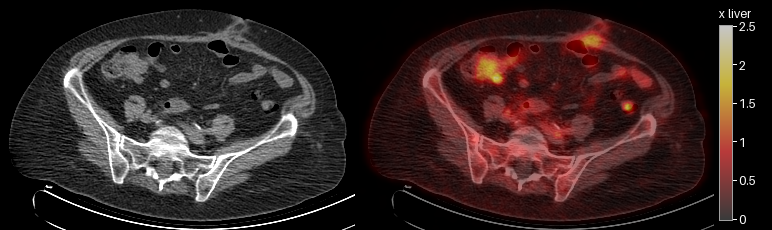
FDG PET/CT, transverse slice; left: CT; right: fused PET/CT.
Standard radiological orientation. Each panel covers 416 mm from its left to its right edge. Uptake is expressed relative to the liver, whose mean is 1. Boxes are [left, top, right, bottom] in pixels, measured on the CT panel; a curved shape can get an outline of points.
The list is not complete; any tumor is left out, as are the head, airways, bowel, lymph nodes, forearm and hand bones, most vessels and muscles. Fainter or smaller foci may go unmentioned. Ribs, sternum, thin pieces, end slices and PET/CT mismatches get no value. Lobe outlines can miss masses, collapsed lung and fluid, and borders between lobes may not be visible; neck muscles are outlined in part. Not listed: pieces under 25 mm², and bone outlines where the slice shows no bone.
The slice passes through the pelvis.
On this slice:
Left iliac artery: [197, 127, 208, 132]
Right iliac artery: [152, 109, 157, 113]
Left iliac vein: [181, 123, 204, 144]
Right iliac vein: [142, 110, 154, 123]
Left deep back muscles: [166, 181, 191, 195]; mean uptake 0.4 times the liver's
Right deep back muscles: [130, 172, 155, 190]; mean uptake 0.5 times the liver's
Left gluteus maximus: [218, 175, 246, 190]
Right gluteus maximus: [78, 140, 106, 169]; mean uptake 0.3 times the liver's
Left gluteus medius: outline 284,137 290,140 289,148 284,154 223,180 226,171 238,158; mean uptake 0.3 times the liver's
Right gluteus medius: outline 67,91 88,112 99,128 105,140 106,155 96,149 74,119 66,101; mean uptake 0.4 times the liver's
Left psoas: [209, 115, 232, 139]; mean uptake 0.4 times the liver's
Left iliacus: outline 263,134 254,143 243,148 228,152 220,151 223,147 232,143
Right psoas: [125, 97, 145, 120]; mean uptake 0.5 times the liver's
Right iliacus: [95, 106, 118, 127]
Left ilium: outline 288,114 296,122 292,135 263,143 237,156 227,164 207,198 202,201 196,199 196,182 199,176 207,173 217,158 253,146 270,135; mean uptake 0.5 times the liver's
Right ilium: outline 72,69 77,69 80,73 83,91 98,115 120,135 118,150 128,165 122,182 113,180 105,132 92,113 64,85 65,76; mean uptake 0.6 times the liver's
Sacrum: outline 123,136 140,144 154,138 162,139 166,143 180,143 191,154 214,157 215,160 211,167 200,167 191,177 183,175 178,180 166,181 159,189 159,181 147,175 144,166 133,167 131,154 120,146; mean uptake 0.6 times the liver's
Vertebra: [156, 127, 182, 139]